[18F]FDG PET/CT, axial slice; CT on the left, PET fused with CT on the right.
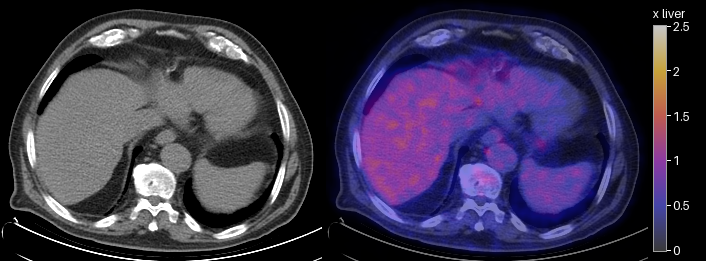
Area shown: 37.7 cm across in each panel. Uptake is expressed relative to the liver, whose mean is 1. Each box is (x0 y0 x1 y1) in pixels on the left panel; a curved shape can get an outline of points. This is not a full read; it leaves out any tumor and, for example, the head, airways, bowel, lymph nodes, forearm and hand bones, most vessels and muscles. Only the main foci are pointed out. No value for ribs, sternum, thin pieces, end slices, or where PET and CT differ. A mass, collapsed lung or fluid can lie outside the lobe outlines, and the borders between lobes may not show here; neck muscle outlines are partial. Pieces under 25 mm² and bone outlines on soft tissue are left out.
Lower chest and upper abdomen.
[{"structure": "liver", "location": "(36 69 145 204)", "uptake": "here 1.0 times the whole liver's mean"}, {"structure": "lower lobe of the left lung", "location": "outline 187,180 196,200 206,211 223,214 252,204 267,194 266,188 271,183 272,187 254,213 235,223 211,227 192,216 184,204 and (275 141 282 166)"}, {"structure": "lower lobe of the right lung", "location": "outline 60,73 66,76 45,103 44,108 38,113 46,92 and (133 147 141 159)"}, {"structure": "middle lobe of the right lung", "location": "(61 55 99 74)"}, {"structure": "upper lobe of the left lung", "location": "(273 134 277 140)"}, {"structure": "spleen", "location": "(196 161 263 209)", "uptake": "about 0.7 x liver"}, {"structure": "heart muscle", "location": "(205 90 260 137)", "uptake": "about 0.5 x liver"}, {"structure": "right atrium", "location": "(152 81 178 113)"}, {"structure": "right ventricle", "location": "(172 67 248 112)", "uptake": "about 0.7 x liver"}, {"structure": "aorta", "location": "(160 143 191 172)", "uptake": "about 0.7 x liver"}, {"structure": "IVC", "location": "(125 109 162 138)", "uptake": "about 0.7 x liver"}, {"structure": "left paraspinal muscles", "location": "(158 215 190 238)", "uptake": "about 0.4 x liver"}, {"structure": "right paraspinal muscles", "location": "(114 212 149 231)", "uptake": "about 0.4 x liver"}, {"structure": "vertebrae (parts of two levels)", "location": "(135 165 174 198) and (130 201 177 221) and (149 222 156 230)"}, {"structure": "right ribs", "location": "(40 70 57 97) and (27 133 35 167) and outline 46,198 52,199 61,206 77,221 77,223 55,211 49,205 and (97 216 117 226)"}, {"structure": "left ribs", "location": "(278 102 288 138) and (271 168 283 202) and (184 214 199 230) and (214 226 244 238)"}]